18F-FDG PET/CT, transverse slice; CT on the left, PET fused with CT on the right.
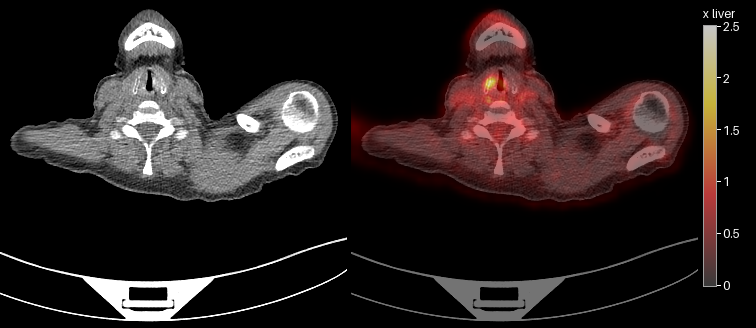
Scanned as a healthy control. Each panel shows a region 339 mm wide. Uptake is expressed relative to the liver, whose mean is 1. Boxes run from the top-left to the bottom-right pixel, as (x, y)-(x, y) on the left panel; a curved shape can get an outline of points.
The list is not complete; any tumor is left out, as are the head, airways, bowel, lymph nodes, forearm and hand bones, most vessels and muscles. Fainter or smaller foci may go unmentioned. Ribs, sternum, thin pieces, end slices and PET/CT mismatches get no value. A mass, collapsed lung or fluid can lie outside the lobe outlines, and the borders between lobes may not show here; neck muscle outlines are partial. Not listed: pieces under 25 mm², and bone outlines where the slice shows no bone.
Level of the lower cervical spine.
On this slice:
Left paraspinal muscles (part): (155, 144)-(179, 172); about 0.3 x liver
Right paraspinal muscles (part): (115, 141)-(140, 167); about 0.4 x liver
Left clavicle: (237, 114)-(263, 132)
Left humerus: (281, 91)-(318, 135); about 0.1 x liver
Left scapula: (276, 143)-(311, 170); about 0.3 x liver
Vertebrae (parts of three levels): (141, 101)-(157, 107) and outline (135, 112) (162, 112) (166, 119) (177, 118) (182, 121) (169, 123) (174, 129) (168, 135) (156, 138) (166, 124) (118, 121) (118, 118) (132, 119) and (123, 125)-(140, 138) and (127, 127)-(137, 134) and (110, 130)-(122, 138) and (175, 130)-(186, 138) and (143, 144)-(151, 174)
There is a focus of increased uptake at the level of the lower neck, near the midline, in front of the spine (up to 2.1 x liver), at (134, 78)-(144, 88).